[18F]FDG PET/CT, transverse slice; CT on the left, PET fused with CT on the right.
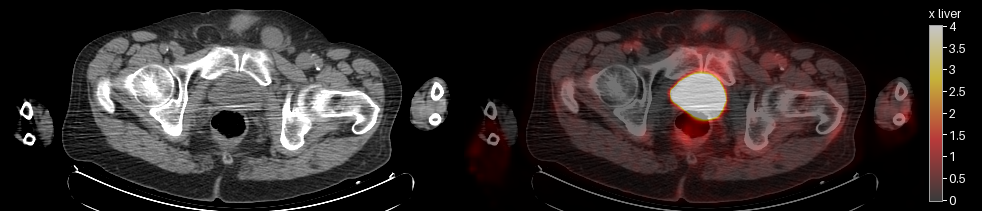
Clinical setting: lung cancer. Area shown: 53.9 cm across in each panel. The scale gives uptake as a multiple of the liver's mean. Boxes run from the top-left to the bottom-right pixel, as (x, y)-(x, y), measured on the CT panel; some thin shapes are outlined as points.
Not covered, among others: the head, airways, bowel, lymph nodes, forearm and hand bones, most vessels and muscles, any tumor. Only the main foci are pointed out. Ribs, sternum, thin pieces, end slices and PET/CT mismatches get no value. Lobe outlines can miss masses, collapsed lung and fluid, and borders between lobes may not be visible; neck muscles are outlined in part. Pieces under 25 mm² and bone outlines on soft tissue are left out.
Pelvis.
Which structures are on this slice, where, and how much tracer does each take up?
The urinary bladder is at (209, 73)-(262, 101), peak over 4 x liver, where the scale ends. Left femoral artery: (314, 58)-(321, 67). Right femoral artery: (160, 44)-(169, 52). Left femoral vein: (296, 53)-(311, 68). Right femoral vein at (171, 44)-(183, 56). The left gluteus maximus is at (241, 137)-(361, 179), mean uptake 0.3 times the liver's. Right gluteus maximus, outline (98, 114) (128, 124) (174, 149) (206, 158) (210, 162) (209, 167) (199, 172) (178, 172) (119, 149) (105, 138) (96, 121), mean uptake 0.2 times the liver's. Right gluteus medius: (88, 65)-(100, 89). The left iliopsoas is at (320, 67)-(347, 86), mean uptake 0.3 times the liver's. Right iliopsoas (138, 44)-(160, 60): mean uptake 0.2 times the liver's. The left acetabulum and ischium are at (280, 96)-(311, 150), mean uptake 0.2 times the liver's. The left pubic bone is at (240, 51)-(270, 85), mean uptake 1.0 times the liver's. Right acetabulum, ischium and pubic bone outline (217, 47) (233, 50) (237, 55) (237, 68) (225, 70) (210, 79) (202, 77) (200, 69) (196, 68) (186, 85) (181, 131) (176, 136) (167, 133) (149, 111) (152, 106) (178, 98) (178, 80) (169, 67) (191, 64): mean uptake 0.2 times the liver's. The left femur is at (297, 85)-(378, 133), mean uptake 0.2 times the liver's. Right femur, (124, 64)-(173, 107) and (97, 82)-(112, 110), mean uptake 0.0 times the liver's.
Increased uptake in or close to the urinary bladder lies at (206, 71)-(262, 120); peak over 4 x liver, where the scale ends.